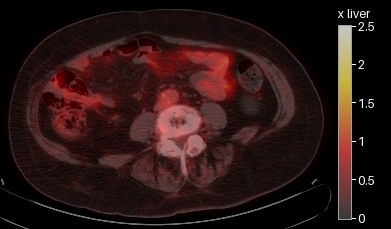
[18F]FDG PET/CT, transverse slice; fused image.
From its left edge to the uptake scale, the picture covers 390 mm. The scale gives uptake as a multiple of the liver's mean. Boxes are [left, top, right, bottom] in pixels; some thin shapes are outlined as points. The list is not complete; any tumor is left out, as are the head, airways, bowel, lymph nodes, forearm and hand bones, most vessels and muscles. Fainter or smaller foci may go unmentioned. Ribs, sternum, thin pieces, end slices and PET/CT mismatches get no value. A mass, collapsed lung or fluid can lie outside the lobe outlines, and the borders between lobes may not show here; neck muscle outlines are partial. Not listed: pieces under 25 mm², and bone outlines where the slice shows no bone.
Abdomen.
Structures:
Left common iliac artery: [171, 92, 177, 101]
Right common iliac artery: [160, 91, 170, 100]
Left deep back muscles: [190, 148, 232, 184]; mean uptake 0.2 times the liver's
Right deep back muscles: [132, 157, 180, 190]; mean uptake 0.2 times the liver's
Left psoas: [201, 103, 224, 129]; mean uptake 0.2 times the liver's
Right psoas: [132, 113, 154, 141]; mean uptake 0.2 times the liver's
Vertebrae (parts of two levels): [158, 106, 199, 135] and [157, 133, 172, 153] and [188, 135, 205, 149] and [187, 143, 200, 156] and [163, 145, 183, 157] and [181, 157, 186, 174]